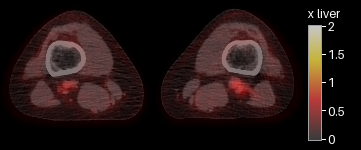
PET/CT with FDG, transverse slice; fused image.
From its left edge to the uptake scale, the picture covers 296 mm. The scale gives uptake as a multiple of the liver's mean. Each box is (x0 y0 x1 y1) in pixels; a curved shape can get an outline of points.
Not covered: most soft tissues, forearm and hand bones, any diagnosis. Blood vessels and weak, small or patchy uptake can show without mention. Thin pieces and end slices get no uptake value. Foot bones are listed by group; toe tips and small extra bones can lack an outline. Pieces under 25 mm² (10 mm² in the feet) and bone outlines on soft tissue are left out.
The slice passes through the thighs.
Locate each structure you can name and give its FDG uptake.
Outlined structures:
- Left femur: (221 40 262 75); mean uptake 0.1 times the liver's
- Right femur: (45 40 85 76); mean uptake 0.1 times the liver's